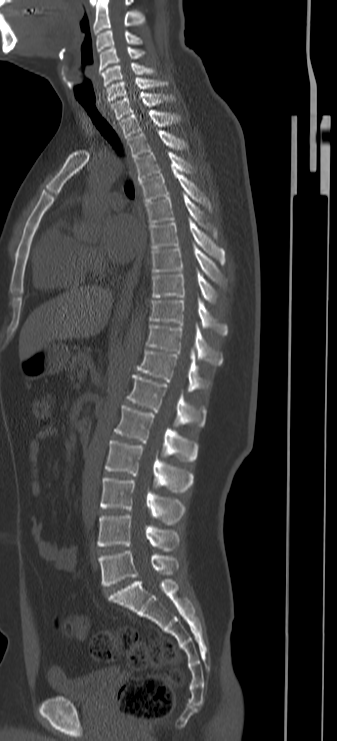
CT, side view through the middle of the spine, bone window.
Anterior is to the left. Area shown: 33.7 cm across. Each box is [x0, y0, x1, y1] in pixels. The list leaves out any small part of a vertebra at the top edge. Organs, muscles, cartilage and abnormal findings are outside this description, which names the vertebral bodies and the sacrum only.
[{"structure": "C2", "location": "[94, 0, 109, 34] (cut by the top edge)"}, {"structure": "C3", "location": "[97, 32, 112, 48]"}, {"structure": "C4", "location": "[100, 49, 116, 64]"}, {"structure": "C5", "location": "[103, 66, 120, 81]"}, {"structure": "C6", "location": "[107, 82, 125, 97]"}, {"structure": "C7", "location": "[113, 99, 130, 115]"}, {"structure": "T1", "location": "[121, 116, 140, 134]"}, {"structure": "T2", "location": "[129, 135, 147, 154]"}, {"structure": "T3", "location": "[136, 155, 159, 177]"}, {"structure": "T4", "location": "[143, 176, 167, 198]"}, {"structure": "T5", "location": "[147, 199, 172, 222]"}, {"structure": "T6", "location": "[150, 224, 177, 245]"}, {"structure": "T7", "location": "[152, 249, 182, 271]"}, {"structure": "T8", "location": "[152, 274, 183, 297]"}, {"structure": "T9", "location": "[151, 300, 183, 323]"}, {"structure": "T10", "location": "[147, 326, 181, 351]"}, {"structure": "T11", "location": "[141, 352, 176, 379]"}, {"structure": "T12", "location": "[130, 378, 166, 408]"}, {"structure": "L1", "location": "[116, 408, 152, 440]"}, {"structure": "L2", "location": "[105, 441, 141, 473]"}, {"structure": "L3", "location": "[102, 478, 133, 508]"}, {"structure": "L4", "location": "[98, 516, 130, 545]"}, {"structure": "L5", "location": "[100, 552, 136, 585]"}, {"structure": "sacrum and coccyx", "location": "[108, 582, 207, 726]"}]